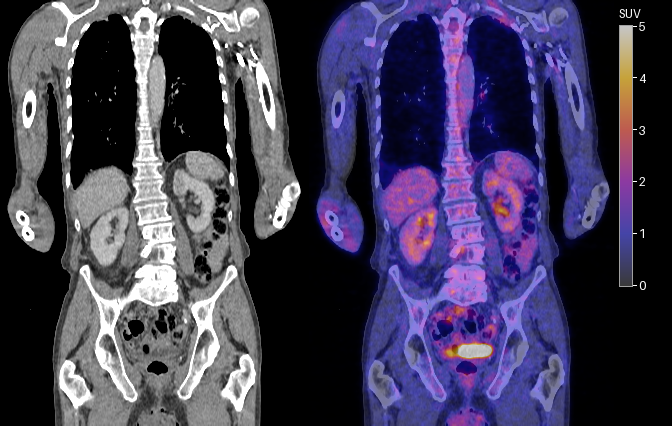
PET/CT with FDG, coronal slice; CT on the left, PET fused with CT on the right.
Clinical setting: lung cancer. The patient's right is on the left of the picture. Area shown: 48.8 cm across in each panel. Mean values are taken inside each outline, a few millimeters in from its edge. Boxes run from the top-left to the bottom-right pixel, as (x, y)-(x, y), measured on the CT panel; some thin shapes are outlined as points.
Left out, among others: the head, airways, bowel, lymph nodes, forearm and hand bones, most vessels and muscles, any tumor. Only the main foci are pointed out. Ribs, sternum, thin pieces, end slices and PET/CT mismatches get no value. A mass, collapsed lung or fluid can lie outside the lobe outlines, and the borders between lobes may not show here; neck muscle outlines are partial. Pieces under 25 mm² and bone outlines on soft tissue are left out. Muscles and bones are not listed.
The plane lies in the back part of the trunk.
The left kidney is at (173, 169)-(214, 232), SUVmean 2.2. Right kidney (90, 206)-(128, 265): SUVmean 2.3. Liver, (73, 167)-(128, 228), SUVmean 1.9. Left lower lobe, (160, 53)-(228, 164), SUVmean 0.4. The right lower lobe is at (70, 56)-(135, 187), SUVmean 0.5. Left upper lobe (159, 17)-(217, 70): SUVmean 0.5. The right upper lobe is at (72, 15)-(132, 78), SUVmean 0.5. Spleen, (185, 150)-(223, 177), SUVmean 1.8. Aorta, (148, 54)-(165, 127), SUVmean 1.5.
There is increased uptake at (138, 343)-(182, 357) (peak above SUV 5, the top of the scale).